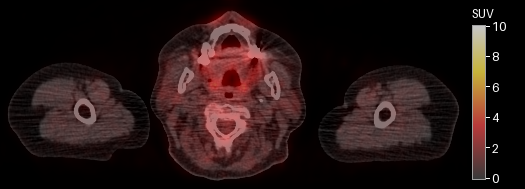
[18F]FDG PET/CT, axial view; PET fused with CT.
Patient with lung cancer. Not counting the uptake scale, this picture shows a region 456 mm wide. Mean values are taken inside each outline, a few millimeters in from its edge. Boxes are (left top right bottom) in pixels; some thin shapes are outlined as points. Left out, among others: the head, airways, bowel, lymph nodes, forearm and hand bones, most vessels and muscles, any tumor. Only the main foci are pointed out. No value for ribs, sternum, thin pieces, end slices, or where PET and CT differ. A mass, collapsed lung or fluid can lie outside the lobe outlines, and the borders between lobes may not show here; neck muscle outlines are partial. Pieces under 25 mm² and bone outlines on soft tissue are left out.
Level of the upper cervical spine.
| Structure | Location | Uptake |
|---|---|---|
| left humerus | (374 101 395 128) | SUVmean about 0.6 |
| right humerus | (74 98 95 124) | SUVmean about 0.7 |
| cervical vertebra | (204 103 249 152) | SUVmean about 2.3 |
There is a focus of increased uptake at the level of the upper neck, near the midline, in front of the spine (peak SUV 4.0 in this picture), at (210 80 219 88). There is a focus of increased uptake at the level of the upper neck, left of the midline, in front of the spine (peak SUV 3.9 in this picture), at (238 82 246 90).